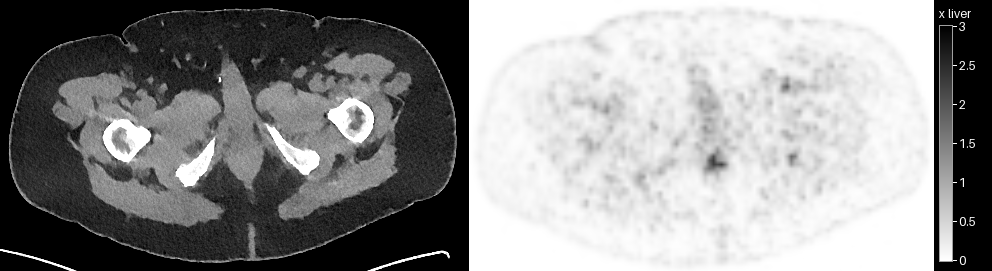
FDG PET/CT, axial view; left: CT; right: PET, darker meaning more uptake.
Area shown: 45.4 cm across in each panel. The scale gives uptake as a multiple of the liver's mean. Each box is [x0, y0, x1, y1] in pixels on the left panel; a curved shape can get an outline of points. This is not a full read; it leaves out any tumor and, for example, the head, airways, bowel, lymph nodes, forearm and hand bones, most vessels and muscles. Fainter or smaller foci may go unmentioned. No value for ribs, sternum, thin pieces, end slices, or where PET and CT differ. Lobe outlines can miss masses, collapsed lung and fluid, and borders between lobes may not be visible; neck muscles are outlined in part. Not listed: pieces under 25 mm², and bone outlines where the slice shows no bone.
Pelvis.
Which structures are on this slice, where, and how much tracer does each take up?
Anatomy and uptake:
Left gluteus maximus: outline 386,142 393,150 394,163 393,171 385,178 330,205 296,217 284,217 284,202 304,184 368,161; mean uptake 0.3 times the liver's
Right gluteus maximus: [90, 169, 219, 221]; mean uptake 0.3 times the liver's
Left iliopsoas: [334, 93, 340, 100]
Left inferior pubic (ischiopubic) ramus and ischium: outline 267,126 275,129 299,151 318,155 318,162 309,173 302,173 285,159; mean uptake 0.4 times the liver's
Right inferior pubic (ischiopubic) ramus and ischium: [178, 141, 212, 185]; mean uptake 0.6 times the liver's
Left femur: [328, 97, 373, 142]; mean uptake 0.3 times the liver's
Right femur: [102, 118, 149, 160]; mean uptake 0.5 times the liver's